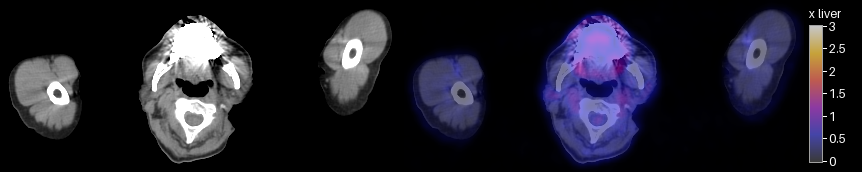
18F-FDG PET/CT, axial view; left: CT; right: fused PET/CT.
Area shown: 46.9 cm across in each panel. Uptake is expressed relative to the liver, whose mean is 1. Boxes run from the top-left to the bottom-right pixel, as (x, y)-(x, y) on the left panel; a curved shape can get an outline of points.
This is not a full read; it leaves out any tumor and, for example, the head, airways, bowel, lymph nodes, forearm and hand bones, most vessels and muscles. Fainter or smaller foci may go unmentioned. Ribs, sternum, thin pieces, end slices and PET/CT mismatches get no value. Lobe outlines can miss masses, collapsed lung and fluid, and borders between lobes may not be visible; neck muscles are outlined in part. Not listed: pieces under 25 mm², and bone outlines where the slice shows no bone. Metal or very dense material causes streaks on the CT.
Level of the upper cervical spine.
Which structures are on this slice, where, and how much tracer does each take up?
Left humerus, (343, 38)-(362, 67), mean uptake 0.2 times the liver's. Right humerus, (47, 81)-(68, 104), mean uptake 0.1 times the liver's. Cervical vertebra (176, 100)-(215, 142): mean uptake 0.4 times the liver's.